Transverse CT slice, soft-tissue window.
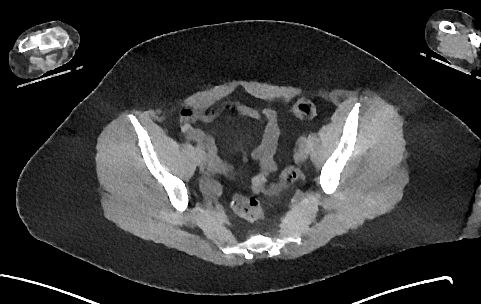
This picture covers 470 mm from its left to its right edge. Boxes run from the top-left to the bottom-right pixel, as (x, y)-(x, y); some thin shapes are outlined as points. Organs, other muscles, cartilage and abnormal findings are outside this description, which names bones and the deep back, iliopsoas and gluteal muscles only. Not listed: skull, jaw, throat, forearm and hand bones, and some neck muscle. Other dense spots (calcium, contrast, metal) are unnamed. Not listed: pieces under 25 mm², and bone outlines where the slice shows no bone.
Pelvic level.
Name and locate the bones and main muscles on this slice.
The left iliac bone is at outline (356, 103) (358, 118) (352, 153) (341, 169) (335, 190) (325, 193) (320, 185) (320, 172) (339, 145). The right iliac bone is at outline (132, 114) (149, 137) (158, 161) (183, 183) (186, 191) (183, 210) (173, 207) (164, 186) (148, 170) (138, 134) (128, 116). The sacrum is at (222, 237)-(300, 259). Left gluteus maximus: outline (395, 175) (402, 175) (403, 186) (393, 205) (344, 229) (317, 248) (304, 248) (304, 238) (321, 220) (365, 197). Right gluteus maximus at outline (104, 195) (152, 220) (203, 238) (219, 250) (222, 260) (213, 262) (186, 249) (133, 233) (106, 213). The left gluteus medius is at (349, 104)-(402, 196). Right gluteus medius at outline (107, 132) (119, 135) (129, 168) (174, 215) (174, 219) (164, 219) (126, 202) (104, 186) (98, 169) (98, 152) (101, 138). Left gluteus minimus at (347, 106)-(374, 171). Right gluteus minimus: outline (124, 124) (131, 129) (140, 157) (151, 176) (162, 186) (165, 197) (150, 188) (133, 169) (121, 137) (120, 129). The left iliopsoas muscle is at (301, 99)-(353, 162). The right iliopsoas muscle is at (144, 121)-(199, 177).